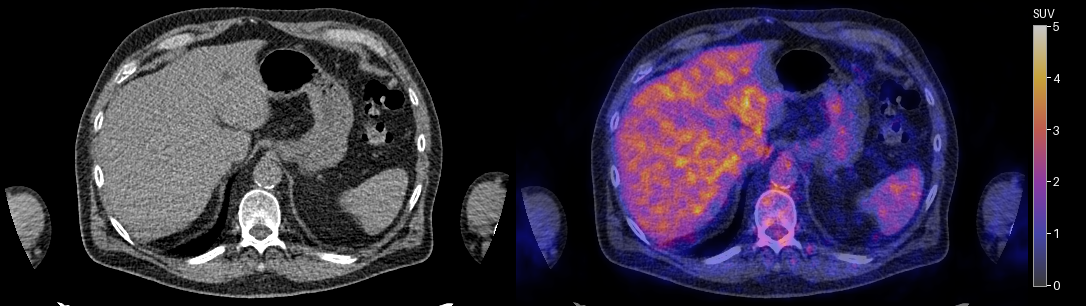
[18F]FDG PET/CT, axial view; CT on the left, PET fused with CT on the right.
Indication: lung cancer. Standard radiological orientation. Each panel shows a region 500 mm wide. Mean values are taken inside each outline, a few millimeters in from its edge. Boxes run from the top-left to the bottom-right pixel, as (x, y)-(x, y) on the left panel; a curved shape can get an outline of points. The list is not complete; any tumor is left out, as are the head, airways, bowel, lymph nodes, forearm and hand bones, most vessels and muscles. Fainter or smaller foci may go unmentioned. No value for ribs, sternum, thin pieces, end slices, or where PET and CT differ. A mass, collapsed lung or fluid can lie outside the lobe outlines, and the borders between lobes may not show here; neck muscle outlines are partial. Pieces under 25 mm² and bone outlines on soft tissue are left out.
Level of the lung bases and upper abdomen.
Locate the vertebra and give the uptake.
At (238, 189)-(283, 253); mean SUV 1.9.
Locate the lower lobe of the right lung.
Outline (224, 209) (225, 216) (219, 233) (205, 250) (197, 254) (174, 251) (180, 246) (196, 243) (210, 234) (220, 222).
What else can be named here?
IVC: (224, 147)-(242, 162)
Liver: (100, 40)-(268, 240); mean SUV 2.5
Aorta: (252, 160)-(280, 186); mean SUV 1.8, below the liver
Right paraspinal muscles: (192, 251)-(256, 279); mean SUV 0.7
Left ribs: (409, 89)-(417, 103) and (418, 134)-(424, 149) and (411, 184)-(420, 208) and (323, 254)-(356, 262)
Left paraspinal muscles: (266, 251)-(331, 279); mean SUV 0.8
Right ribs: (115, 67)-(132, 82) and (95, 112)-(102, 128) and (95, 164)-(102, 185) and (111, 217)-(131, 242) and (188, 246)-(224, 263)
Stomach with its contents: (257, 47)-(353, 169); mean SUV 0.8, well below the liver
Spleen: (340, 167)-(408, 234); mean SUV 1.8, below the liver